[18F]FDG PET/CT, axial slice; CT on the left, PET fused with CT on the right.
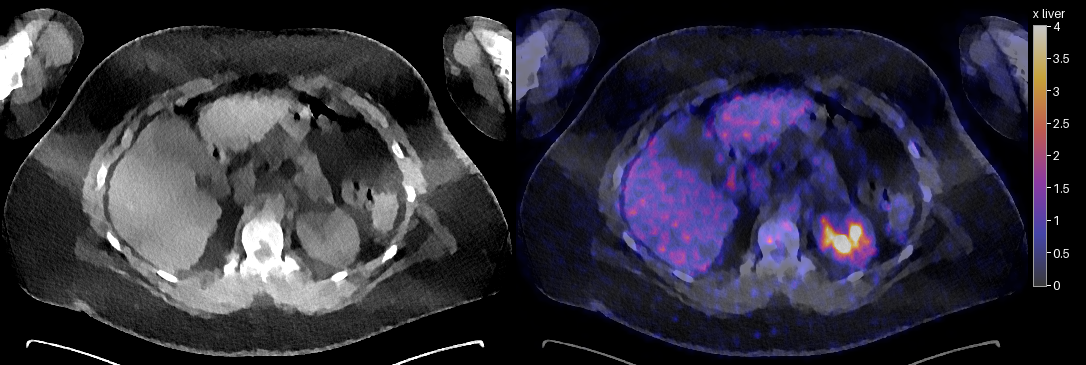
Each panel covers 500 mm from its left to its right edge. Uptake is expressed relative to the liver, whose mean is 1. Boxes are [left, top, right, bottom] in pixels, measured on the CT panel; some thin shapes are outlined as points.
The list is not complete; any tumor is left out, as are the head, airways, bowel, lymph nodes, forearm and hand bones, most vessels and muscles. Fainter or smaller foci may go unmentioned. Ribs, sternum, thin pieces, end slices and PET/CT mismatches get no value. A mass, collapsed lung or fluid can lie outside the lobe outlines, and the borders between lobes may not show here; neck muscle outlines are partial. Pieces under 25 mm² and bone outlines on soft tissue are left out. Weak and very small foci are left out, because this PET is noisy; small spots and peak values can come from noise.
The slice passes through the abdomen.
[{"structure": "gallbladder", "location": "[153, 115, 205, 168]", "uptake": "mean uptake 0.3 times the liver's"}, {"structure": "left kidney", "location": "[296, 209, 360, 262]", "uptake": "mean uptake 3.0 times the liver's"}, {"structure": "liver", "location": "[108, 125, 218, 269] and [198, 96, 288, 147]", "uptake": "here 1.0 times the whole liver's mean"}, {"structure": "pancreas", "location": "[270, 140, 331, 197] and [253, 158, 260, 162]", "uptake": "mean uptake 0.6 times the liver's"}, {"structure": "spleen", "location": "[374, 195, 395, 232]"}, {"structure": "stomach", "location": "[278, 102, 311, 141]", "uptake": "mean uptake 0.5 times the liver's"}, {"structure": "aorta", "location": "[264, 194, 284, 216]", "uptake": "mean uptake 0.9 times the liver's"}, {"structure": "inferior vena cava", "location": "[235, 188, 251, 202]"}, {"structure": "portal and splenic vein", "location": "[241, 169, 252, 177] and [295, 174, 301, 185]"}, {"structure": "left deep back muscles", "location": "[269, 273, 337, 309]", "uptake": "mean uptake 0.2 times the liver's"}, {"structure": "right deep back muscles", "location": "[183, 275, 259, 311]", "uptake": "mean uptake 0.2 times the liver's"}, {"structure": "left humerus", "location": "[488, 34, 511, 76]", "uptake": "mean uptake 0.2 times the liver's"}, {"structure": "right humerus", "location": "[0, 51, 26, 97]", "uptake": "mean uptake 0.2 times the liver's"}, {"structure": "vertebra", "location": "[241, 217, 289, 282]", "uptake": "mean uptake 0.9 times the liver's"}, {"structure": "right ribs", "location": "[97, 166, 106, 185] and [107, 232, 119, 249] and [224, 262, 237, 272] and [157, 270, 176, 282]"}, {"structure": "left ribs", "location": "[392, 142, 402, 157] and [408, 187, 414, 200] and [383, 246, 396, 260] and [285, 256, 299, 269] and [331, 272, 347, 281]"}]
On PET there is increased uptake at [305, 218, 353, 257], in or next to the left kidney (peak over 4 x liver, where the scale ends).